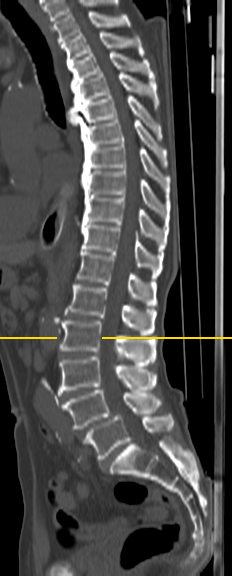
The yellow line on this side view shows where the following axial slice lies.
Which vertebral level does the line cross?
The line crosses the L2 vertebral body.
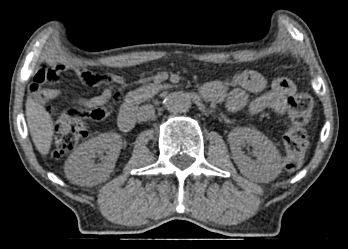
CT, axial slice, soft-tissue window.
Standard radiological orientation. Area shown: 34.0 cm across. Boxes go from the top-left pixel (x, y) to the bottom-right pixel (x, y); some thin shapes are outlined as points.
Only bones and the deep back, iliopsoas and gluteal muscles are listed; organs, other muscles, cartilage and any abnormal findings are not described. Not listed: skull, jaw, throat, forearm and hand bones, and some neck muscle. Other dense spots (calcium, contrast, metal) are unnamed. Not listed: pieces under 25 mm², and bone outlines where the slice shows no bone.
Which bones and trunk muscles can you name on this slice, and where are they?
| Structure | Location |
|---|---|
| L2 vertebra | outline (172, 117) (190, 117) (196, 122) (202, 134) (203, 160) (212, 167) (227, 171) (228, 176) (189, 172) (183, 177) (180, 195) (180, 181) (174, 170) (132, 173) (158, 160) (160, 125) and (177, 207) to (183, 212) |
| left deep back muscles | (189, 179) to (256, 221) |
| right deep back muscles | (101, 177) to (176, 221) |
| left psoas | (208, 131) to (230, 166) |
| right psoas | (132, 131) to (150, 164) |
| right ribs | (21, 69) to (28, 78) and (18, 113) to (26, 136) and (47, 173) to (62, 184) |
| left ribs | (312, 79) to (324, 93) and (321, 122) to (328, 140) and (292, 170) to (305, 181) |